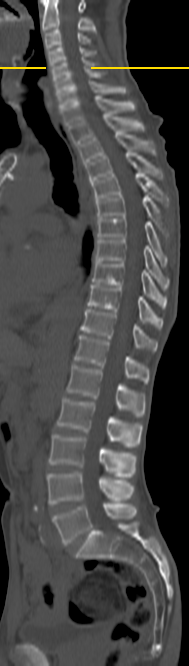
Sagittal CT along the spine; the yellow line, broken over the vertebra, marks the level of the next picture.
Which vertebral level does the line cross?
The line crosses the C5 vertebral body.
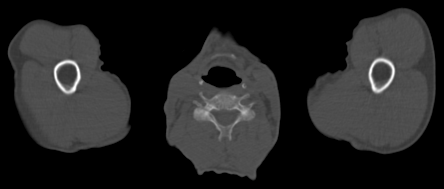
Transverse CT slice, bone window.
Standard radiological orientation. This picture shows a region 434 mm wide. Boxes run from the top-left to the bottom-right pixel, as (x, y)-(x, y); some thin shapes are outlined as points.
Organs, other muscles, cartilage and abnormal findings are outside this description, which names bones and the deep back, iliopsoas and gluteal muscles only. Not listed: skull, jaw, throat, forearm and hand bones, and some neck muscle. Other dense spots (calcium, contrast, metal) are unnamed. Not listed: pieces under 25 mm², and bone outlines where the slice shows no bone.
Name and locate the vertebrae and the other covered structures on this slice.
Anatomy:
- C5 vertebra: (193, 93)-(254, 139)
- Left humerus: (368, 56)-(394, 94)
- Right humerus: (53, 59)-(80, 95)